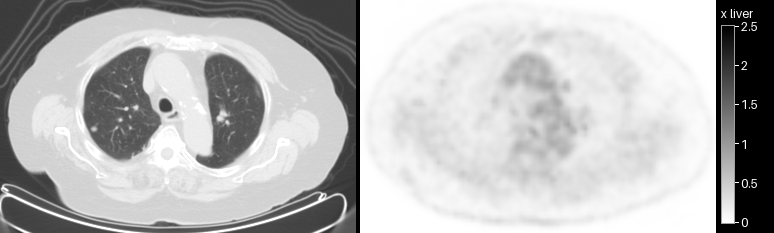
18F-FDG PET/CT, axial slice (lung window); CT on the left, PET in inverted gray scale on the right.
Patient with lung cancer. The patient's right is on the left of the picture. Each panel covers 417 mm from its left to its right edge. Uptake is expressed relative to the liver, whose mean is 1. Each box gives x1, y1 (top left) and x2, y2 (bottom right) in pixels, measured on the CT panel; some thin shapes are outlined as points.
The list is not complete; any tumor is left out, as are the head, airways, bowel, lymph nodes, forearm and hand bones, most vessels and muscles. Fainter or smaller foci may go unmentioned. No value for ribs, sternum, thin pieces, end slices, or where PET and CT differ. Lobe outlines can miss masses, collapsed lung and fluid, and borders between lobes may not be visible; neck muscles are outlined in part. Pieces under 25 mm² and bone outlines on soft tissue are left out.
Thoracic level.
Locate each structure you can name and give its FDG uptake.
Outlined structures:
Left lower lobe: x1=196 y1=146 x2=235 y2=168
Left upper lobe: x1=204 y1=53 x2=263 y2=157; mean uptake 0.2 times the liver's
Right upper lobe: x1=83 y1=47 x2=161 y2=160; mean uptake 0.2 times the liver's
Aorta: x1=157 y1=61 x2=211 y2=154; mean uptake 0.7 times the liver's
Left deep back muscles: x1=170 y1=168 x2=196 y2=188; mean uptake 0.5 times the liver's
Right deep back muscles: x1=135 y1=165 x2=161 y2=185; mean uptake 0.4 times the liver's
Left scapula: outline 280,138 287,139 289,143 281,145 272,160 262,166 248,170 242,176 241,181 234,180 235,177 250,168 269,160 274,155 277,142
Right scapula: outline 58,127 64,127 69,131 71,147 105,175 97,176 97,172 91,166 92,165 73,152 69,146 68,137 56,131
Sternum: x1=166 y1=37 x2=194 y2=50
Vertebrae (parts of two levels): x1=156 y1=126 x2=181 y2=148 and x1=145 y1=146 x2=191 y2=170 and x1=165 y1=177 x2=168 y2=183; mean uptake 0.6 times the liver's
Right ribs: x1=126 y1=38 x2=146 y2=48 and x1=80 y1=55 x2=101 y2=94 and x1=75 y1=103 x2=84 y2=132 and x1=148 y1=141 x2=154 y2=151 and x1=86 y1=142 x2=101 y2=159
Left ribs: outline 254,68 262,72 269,90 270,100 268,113 265,108 265,99 261,84 262,80 and x1=243 y1=135 x2=263 y2=158 and outline 182,143 193,160 208,169 221,170 239,167 227,175 212,175 192,165 181,153